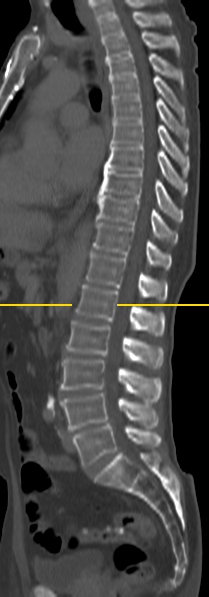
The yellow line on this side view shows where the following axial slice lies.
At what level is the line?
The line crosses the L1 vertebral body.
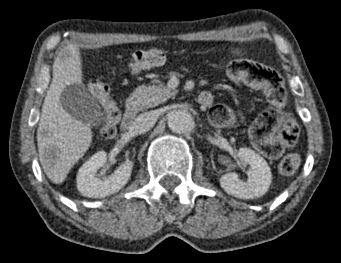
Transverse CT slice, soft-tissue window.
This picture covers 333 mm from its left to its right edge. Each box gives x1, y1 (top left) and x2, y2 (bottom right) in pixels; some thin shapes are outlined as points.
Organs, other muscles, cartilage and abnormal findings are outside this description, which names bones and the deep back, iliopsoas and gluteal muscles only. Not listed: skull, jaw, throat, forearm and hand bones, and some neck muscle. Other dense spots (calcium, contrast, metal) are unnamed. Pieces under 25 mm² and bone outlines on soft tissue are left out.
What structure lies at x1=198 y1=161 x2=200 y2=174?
Left psoas.
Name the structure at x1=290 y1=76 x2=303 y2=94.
Left 8th rib.
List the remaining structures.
Right 12th rib: x1=82 y1=201 x2=100 y2=206
Right 10th rib: x1=33 y1=160 x2=40 y2=179
Left 11th rib: x1=270 y1=190 x2=288 y2=208
Right deep back muscles: x1=90 y1=203 x2=165 y2=236
Left 10th rib: x1=304 y1=155 x2=312 y2=174
Left deep back muscles: x1=179 y1=198 x2=246 y2=236
L1 vertebra: outline 165,135 186,142 192,158 190,180 199,188 215,192 213,196 197,194 191,207 185,202 184,195 174,190 182,184 180,177 167,173 156,181 164,191 153,198 152,205 143,197 125,197 150,182 148,148 156,138
Right 11th rib: x1=61 y1=195 x2=75 y2=209
Right 9th rib: x1=29 y1=109 x2=38 y2=125
Left 9th rib: x1=298 y1=107 x2=309 y2=120
Part of T12: x1=180 y1=195 x2=184 y2=202